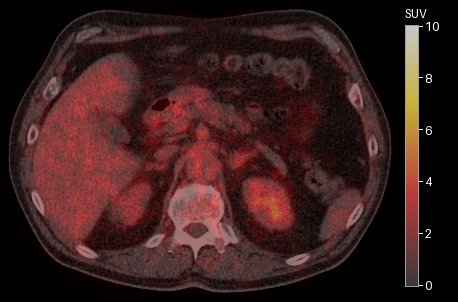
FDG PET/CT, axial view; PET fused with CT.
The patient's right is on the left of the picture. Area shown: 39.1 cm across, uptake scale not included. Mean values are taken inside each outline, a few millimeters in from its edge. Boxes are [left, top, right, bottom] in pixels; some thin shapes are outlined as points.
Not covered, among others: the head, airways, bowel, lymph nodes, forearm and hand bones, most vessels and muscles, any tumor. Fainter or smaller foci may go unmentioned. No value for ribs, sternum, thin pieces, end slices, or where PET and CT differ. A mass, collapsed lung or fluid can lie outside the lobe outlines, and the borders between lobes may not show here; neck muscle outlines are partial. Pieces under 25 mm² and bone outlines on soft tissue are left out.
Abdomen.
Left adrenal gland at [229, 151, 255, 168]. The right adrenal gland is at [146, 163, 167, 170]. Gallbladder [92, 108, 125, 139]: SUVmean 1.2. Left kidney [242, 177, 293, 228]: SUVmean 3.2. Right kidney [109, 183, 150, 224]: SUVmean 2.2. The liver is at [32, 54, 141, 238], SUVmean 2.2. Pancreas [165, 97, 250, 131] and outline 256,142 267,146 279,155 287,169 284,174 257,148: SUVmean 1.6. Spleen, [319, 189, 359, 239], SUVmean 1.4. The stomach is at [168, 86, 208, 104], SUVmean 2.1. Aorta [186, 151, 219, 181]: SUVmean 2.5. Inferior vena cava at [154, 145, 178, 161]. Portal and splenic vein, [165, 117, 188, 133] and [206, 118, 225, 128], SUVmean 2.1. Left deep back muscles [200, 249, 273, 278]: SUVmean 0.8. Right deep back muscles [119, 249, 190, 274]: SUVmean 0.8. The vertebra is at [167, 185, 228, 256], SUVmean 2.1. The right ribs are at [43, 77, 58, 96] and [28, 125, 38, 142] and [32, 191, 42, 213] and [145, 234, 163, 247] and [75, 245, 96, 256]. Left ribs at [348, 83, 361, 105] and [369, 135, 376, 154] and [346, 203, 362, 225] and [220, 225, 238, 242] and [288, 254, 308, 264].
Increased uptake in or close to the left kidney lies at [255, 197, 280, 219]; peak SUV 5.3 in this picture.